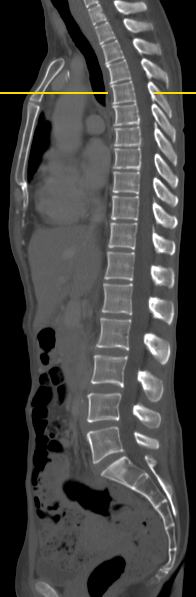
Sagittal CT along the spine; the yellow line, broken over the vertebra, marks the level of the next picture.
Level: T5.
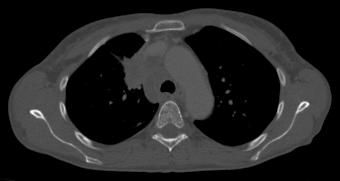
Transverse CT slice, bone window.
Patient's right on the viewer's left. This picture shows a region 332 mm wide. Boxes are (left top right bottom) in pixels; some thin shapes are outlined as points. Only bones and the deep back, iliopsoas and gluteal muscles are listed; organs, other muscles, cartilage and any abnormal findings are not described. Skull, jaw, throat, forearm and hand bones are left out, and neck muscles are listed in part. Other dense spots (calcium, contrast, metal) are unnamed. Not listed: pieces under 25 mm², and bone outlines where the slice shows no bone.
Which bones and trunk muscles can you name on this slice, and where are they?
T5 vertebra at (157 100 183 127) and (152 134 186 150). The left 2nd rib is at (223 25 248 42). Left 3rd rib at (277 69 285 84). Left 4th rib at (277 101 282 118). Left 5th rib: (247 133 266 148). Right 2nd rib at (89 37 108 55). Right 3rd rib at (60 77 67 89). The right 4th rib is at (60 103 66 117). Right 5th rib: (75 132 92 147). Sternum: (150 20 184 31). The left scapula is at outline 302,101 307,101 309,104 296,115 290,129 284,135 269,143 256,159 252,159 268,141 279,136 287,129 297,106. The right scapula is at outline 32,109 38,109 43,114 58,137 71,143 86,155 99,160 100,163 86,161 76,148 56,138 42,119 30,113. The left deep back muscles are at (175 142 206 161). Right deep back muscles: (133 142 166 161).